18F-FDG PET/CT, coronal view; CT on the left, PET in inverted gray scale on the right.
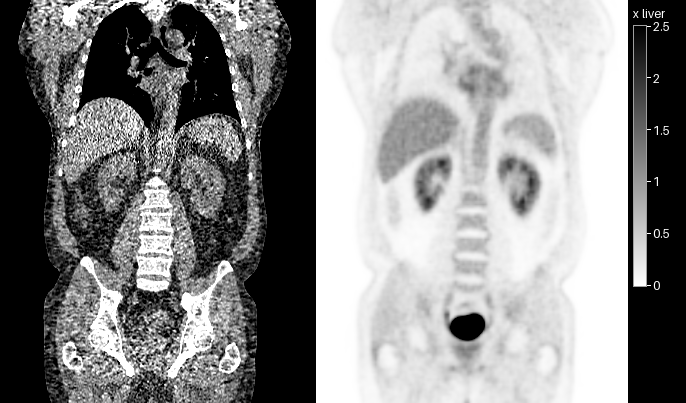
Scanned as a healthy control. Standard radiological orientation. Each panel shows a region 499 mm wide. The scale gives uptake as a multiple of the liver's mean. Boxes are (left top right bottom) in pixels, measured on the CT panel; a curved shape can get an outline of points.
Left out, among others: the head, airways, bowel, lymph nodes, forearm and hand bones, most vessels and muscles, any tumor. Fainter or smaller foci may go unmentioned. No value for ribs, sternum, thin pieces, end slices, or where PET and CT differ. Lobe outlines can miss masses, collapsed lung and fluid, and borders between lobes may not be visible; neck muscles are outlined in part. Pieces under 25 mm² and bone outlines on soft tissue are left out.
The plane lies in the middle of the trunk.
Right adrenal gland: (129 138 138 147). Left kidney, (181 157 224 217), mean uptake 1.3 times the liver's. The right kidney is at (96 154 135 211), mean uptake 1.4 times the liver's. The liver is at (63 100 142 184), mean uptake on this slice 1.0 times the whole liver's mean. Left lower lobe, (175 76 239 132), mean uptake 0.3 times the liver's. The right lower lobe is at (78 67 152 126) and (143 70 150 75), mean uptake 0.3 times the liver's. Left upper lobe (172 7 230 85): mean uptake 0.2 times the liver's. Right upper lobe (85 7 149 74): mean uptake 0.2 times the liver's. Spleen (187 119 241 162): mean uptake 0.7 times the liver's. Left atrium at (148 73 170 90). Aorta (157 94 179 165) and (168 34 183 46): mean uptake 0.9 times the liver's. The pulmonary artery is at (174 48 188 59), mean uptake 0.9 times the liver's. Left gluteus maximus (211 384 232 402): mean uptake 0.2 times the liver's. Right gluteus maximus (71 384 89 402): mean uptake 0.2 times the liver's. The left gluteus medius is at (217 273 241 339), mean uptake 0.3 times the liver's. Right gluteus medius, (59 267 91 342), mean uptake 0.5 times the liver's. Left gluteus minimus (209 293 225 340): mean uptake 0.4 times the liver's. Right gluteus minimus, outline 93,290 98,293 97,313 91,324 86,328 83,338 74,340 85,323, mean uptake 0.4 times the liver's. Left iliopsoas outline 173,192 176,193 182,205 193,248 193,263 186,276 194,280 197,277 205,276 211,271 215,271 213,280 196,294 186,289 183,277 175,267 172,242 175,230 171,223 174,207 170,201 170,195: mean uptake 0.2 times the liver's. The right iliopsoas is at (95 195 140 288), mean uptake 0.2 times the liver's. The left ilium, acetabulum and ischium are at outline 221,261 227,261 232,270 218,280 211,290 207,309 211,332 209,335 200,336 196,340 199,344 199,351 182,362 174,377 169,377 167,376 167,368 178,357 181,334 187,320 187,311 183,307 184,293 186,292 193,296 207,289 216,279 217,268, mean uptake 0.5 times the liver's. Right ilium, acetabulum and ischium outline 84,256 88,256 91,259 97,276 105,286 109,290 116,290 119,296 115,309 115,320 119,338 121,339 121,351 124,360 129,362 133,368 131,376 125,373 124,368 115,357 107,354 101,348 101,344 104,343 104,337 99,333 93,332 90,326 100,307 101,292 92,274 87,272 85,267 80,264: mean uptake 0.5 times the liver's. Sacrum (136 278 168 291) and (181 295 184 301): mean uptake 0.5 times the liver's. Left femur, (219 343 239 373) and (195 331 213 349), mean uptake 0.1 times the liver's. Right femur, (62 341 81 370) and (88 330 106 348), mean uptake 0.1 times the liver's. Left scapula outline 217,0 239,0 238,15 241,21 246,22 246,27 243,30 236,28 234,13: mean uptake 0.4 times the liver's. The right scapula is at (63 0 89 25), mean uptake 0.4 times the liver's. Vertebrae (parts of 7 levels), (144 0 164 9) and (148 12 162 21) and (153 170 159 172) and (146 177 164 185) and (141 191 170 207) and (139 212 171 231) and (139 234 172 254) and (136 256 170 276), mean uptake 0.7 times the liver's. The right ribs are at (111 0 142 9) and (94 18 102 24) and (87 40 91 46) and (82 56 86 62) and (78 70 83 77) and (75 86 80 91) and (73 100 78 106) and (69 116 73 125) and (62 139 65 146) and (59 169 60 175). The left ribs are at (179 0 192 3) and (205 15 215 21) and (219 34 224 40) and (225 50 229 56) and (230 66 233 74) and (231 84 236 91) and (236 100 241 109) and (241 117 246 126) and (247 139 249 147) and (249 173 251 179).
On PET there is increased uptake at (205 199 207 203) and (214 179 215 184), in or next to the left kidney (brightest of these: peak uptake 2.1 times the liver's mean). Increased uptake in or close to the right kidney lies at (124 161 127 163); peak uptake 2.1 times the liver's mean.
There is increased uptake at (133 314 168 339) (peak above 2.5 times the liver's mean, the top of the scale).